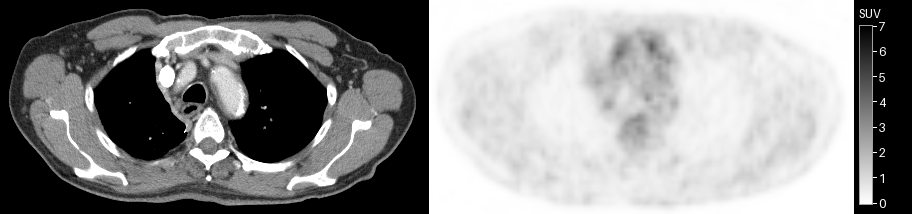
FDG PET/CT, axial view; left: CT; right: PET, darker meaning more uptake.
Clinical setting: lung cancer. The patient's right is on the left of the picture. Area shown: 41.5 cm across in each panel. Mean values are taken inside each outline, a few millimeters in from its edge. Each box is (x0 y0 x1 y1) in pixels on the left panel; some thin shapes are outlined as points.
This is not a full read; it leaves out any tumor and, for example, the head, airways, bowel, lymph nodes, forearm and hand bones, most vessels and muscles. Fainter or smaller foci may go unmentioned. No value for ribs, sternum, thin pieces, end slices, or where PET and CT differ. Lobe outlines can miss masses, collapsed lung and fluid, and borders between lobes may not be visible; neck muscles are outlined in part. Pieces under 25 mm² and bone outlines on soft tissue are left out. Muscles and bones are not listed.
Thoracic level.
| Structure | Location | Uptake |
|---|---|---|
| left upper lobe | (230 52 326 162) | SUVmean about 0.4 |
| right upper lobe | (95 52 185 159) | SUVmean about 0.4 |
| aorta | (215 70 245 109) | SUVmean about 1.9 |
A focus of increased uptake lies in the chest, near the midline, next to the sternum, at (216 43 234 58); peak SUV 4.4 in this picture. Focal uptake in the chest, right of the midline, next to the sternum, at (184 47 199 63): peak SUV 4.0 in this picture.